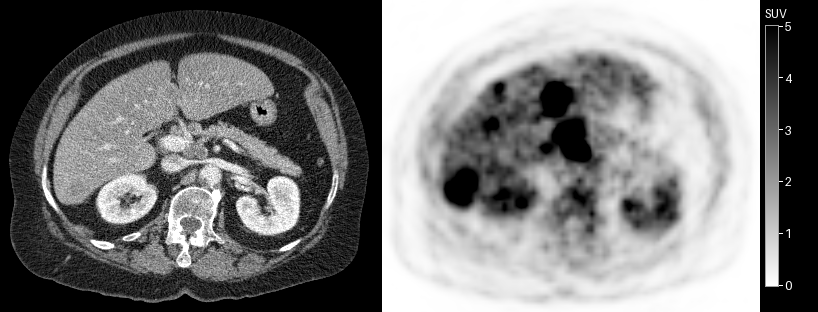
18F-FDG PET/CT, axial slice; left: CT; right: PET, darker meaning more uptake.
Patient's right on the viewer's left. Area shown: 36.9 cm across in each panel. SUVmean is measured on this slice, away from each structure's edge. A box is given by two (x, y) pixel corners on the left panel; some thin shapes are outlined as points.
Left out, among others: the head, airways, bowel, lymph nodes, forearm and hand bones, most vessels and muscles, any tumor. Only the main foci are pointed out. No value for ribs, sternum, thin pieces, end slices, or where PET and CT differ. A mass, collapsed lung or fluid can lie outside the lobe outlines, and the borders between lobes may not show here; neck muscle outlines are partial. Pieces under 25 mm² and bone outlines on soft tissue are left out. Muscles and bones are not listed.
Abdominal level.
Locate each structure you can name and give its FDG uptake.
[{"structure": "left kidney", "location": "(235, 176)-(299, 235)", "uptake": "SUVmean 3.7, above the liver"}, {"structure": "right kidney", "location": "(96, 174)-(157, 223)", "uptake": "SUVmean 3.8, above the liver"}, {"structure": "liver", "location": "(53, 60)-(171, 204) and (178, 53)-(274, 119)", "uptake": "SUVmean 2.9 away from the focus"}, {"structure": "pancreas", "location": "outline (218, 122) (239, 128) (276, 148) (278, 154) (288, 157) (300, 168) (299, 176) (264, 166) (234, 139) (201, 133)", "uptake": "SUVmean 1.9, below the liver"}, {"structure": "stomach", "location": "(250, 97)-(276, 126)", "uptake": "SUVmean 2.0, below the liver"}, {"structure": "aorta", "location": "(200, 165)-(222, 184)", "uptake": "SUVmean 2.9, similar to the liver"}, {"structure": "inferior vena cava", "location": "(161, 154)-(186, 172)", "uptake": "SUVmean 2.4, below the liver"}, {"structure": "portal and splenic vein", "location": "(158, 134)-(188, 150) and (226, 140)-(242, 153)"}]
Increased uptake in or close to the left kidney lies at (243, 201)-(255, 211) and (275, 195)-(287, 216); highest among them: peak above SUV 5, the top of the scale. Increased uptake in or close to the right kidney lies at (108, 187)-(147, 211); peak above SUV 5, the top of the scale.
Focal uptake at the edge of the liver, at (112, 83)-(121, 101): peak above SUV 5, the top of the scale. There is a focus of increased uptake in the spine (peak above SUV 5, the top of the scale), at (189, 189)-(206, 206).
There is increased uptake at (157, 117)-(209, 162), (153, 81)-(192, 120) and (62, 166)-(96, 206) (brightest of these: peak above SUV 5, the top of the scale).